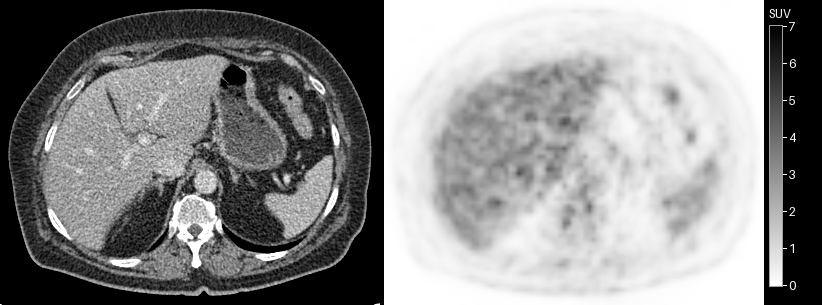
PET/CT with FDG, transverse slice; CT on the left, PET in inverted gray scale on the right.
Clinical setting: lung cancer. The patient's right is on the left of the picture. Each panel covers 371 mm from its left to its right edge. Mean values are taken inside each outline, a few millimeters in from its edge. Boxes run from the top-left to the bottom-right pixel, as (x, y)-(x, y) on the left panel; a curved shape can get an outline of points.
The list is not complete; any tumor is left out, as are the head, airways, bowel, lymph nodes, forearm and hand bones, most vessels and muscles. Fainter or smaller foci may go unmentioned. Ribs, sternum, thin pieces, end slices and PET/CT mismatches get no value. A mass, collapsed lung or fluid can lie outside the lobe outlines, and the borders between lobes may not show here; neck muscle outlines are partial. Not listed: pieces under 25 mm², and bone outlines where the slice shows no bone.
Level of the lung bases and upper abdomen.
Left adrenal: (230, 167)-(236, 181). Right adrenal at (141, 178)-(173, 198). The liver is at (47, 55)-(227, 249), mean SUV 2.7. The lower lobe of the left lung is at outline (225, 230) (251, 246) (267, 247) (269, 249) (270, 247) (286, 246) (287, 244) (293, 245) (277, 251) (254, 251) (237, 245). Spleen, (265, 155)-(332, 237), mean SUV 2.1. Stomach with its contents (211, 61)-(286, 169): mean SUV 0.9. Aorta (194, 170)-(216, 192): mean SUV 2.2. The IVC is at (153, 158)-(184, 177), mean SUV 3.0. Portal or splenic vein at (137, 135)-(150, 145) and (284, 173)-(290, 183) and (125, 149)-(133, 158). The left paraspinal muscles are at (201, 244)-(250, 274), mean SUV 1.0. Right paraspinal muscles (144, 246)-(190, 275): mean SUV 1.2. Vertebrae (parts of two levels) (172, 195)-(216, 237) and (188, 238)-(208, 266): mean SUV 2.2. Right ribs at (68, 81)-(83, 97) and (45, 124)-(56, 149) and (48, 207)-(67, 237) and (170, 223)-(174, 234) and (110, 259)-(138, 266). Left ribs at (310, 76)-(324, 92) and (331, 124)-(338, 143) and (325, 187)-(337, 214) and (215, 220)-(221, 231) and (257, 252)-(286, 258).